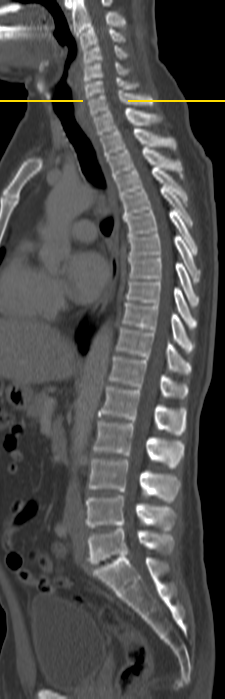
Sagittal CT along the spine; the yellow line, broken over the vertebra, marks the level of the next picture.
The line runs through the body of C7.
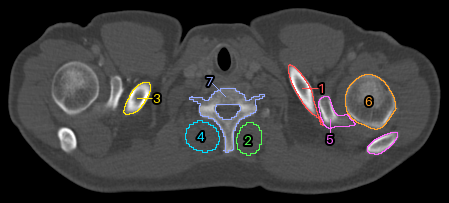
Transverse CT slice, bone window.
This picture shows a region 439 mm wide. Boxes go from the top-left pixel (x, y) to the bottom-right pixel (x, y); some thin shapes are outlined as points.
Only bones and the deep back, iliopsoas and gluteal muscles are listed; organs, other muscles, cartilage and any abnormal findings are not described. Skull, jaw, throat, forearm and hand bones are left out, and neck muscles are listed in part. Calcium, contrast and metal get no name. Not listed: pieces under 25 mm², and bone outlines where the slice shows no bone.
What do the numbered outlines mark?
1: left clavicle
2: left deep back muscles (part)
3: right clavicle
4: right deep back muscles (part)
5: left scapula
6: left humerus
7: C7 vertebra
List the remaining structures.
Part of T1: (263, 108) to (268, 115)
Right humerus: (51, 61) to (99, 116)
Right scapula: (84, 76) to (122, 115) and (57, 127) to (76, 152)